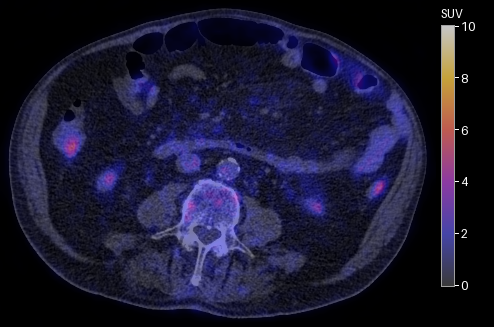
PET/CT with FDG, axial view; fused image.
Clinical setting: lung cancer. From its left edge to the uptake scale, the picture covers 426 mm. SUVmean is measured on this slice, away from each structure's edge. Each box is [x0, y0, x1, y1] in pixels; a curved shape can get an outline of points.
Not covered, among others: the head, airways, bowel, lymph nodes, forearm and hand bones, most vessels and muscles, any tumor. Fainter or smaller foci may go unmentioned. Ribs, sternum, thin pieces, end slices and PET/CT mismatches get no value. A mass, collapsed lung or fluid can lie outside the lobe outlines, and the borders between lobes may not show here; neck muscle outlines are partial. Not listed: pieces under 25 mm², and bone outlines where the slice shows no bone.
The slice passes through the abdomen.
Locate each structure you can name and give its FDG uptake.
Structures:
- Left kidney: [305, 198, 321, 212]
- Right kidney: [97, 172, 116, 191]
- Aorta: [216, 158, 239, 179]; SUVmean 2.1
- Inferior vena cava: [176, 153, 199, 172]; SUVmean 2.1
- Left deep back muscles: [205, 257, 270, 300]; SUVmean 0.9
- Right deep back muscles: [127, 243, 192, 293]; SUVmean 0.6
- Left psoas: [244, 198, 278, 245]; SUVmean 0.9
- Right psoas: [140, 184, 179, 225]; SUVmean 0.9
- Vertebrae (parts of two levels): outline 207,180 223,184 235,192 238,219 233,233 252,256 241,249 228,249 224,253 221,246 211,246 204,255 199,280 193,283 191,278 196,268 199,244 195,240 182,243 184,241 173,234 158,239 153,235 180,222 191,190 199,181 and [185, 241, 192, 249] and [214, 247, 221, 256]; SUVmean 2.1
There is also increased uptake at [67, 141, 75, 152] and [376, 184, 382, 191] (brightest of these: peak SUV 5.0 in this picture), outside the named organs.